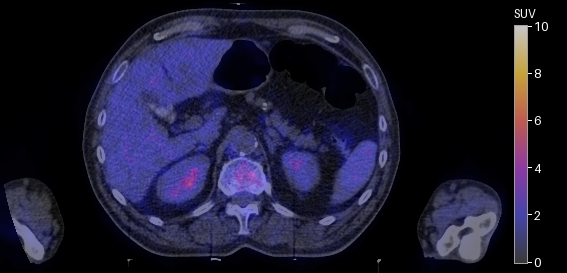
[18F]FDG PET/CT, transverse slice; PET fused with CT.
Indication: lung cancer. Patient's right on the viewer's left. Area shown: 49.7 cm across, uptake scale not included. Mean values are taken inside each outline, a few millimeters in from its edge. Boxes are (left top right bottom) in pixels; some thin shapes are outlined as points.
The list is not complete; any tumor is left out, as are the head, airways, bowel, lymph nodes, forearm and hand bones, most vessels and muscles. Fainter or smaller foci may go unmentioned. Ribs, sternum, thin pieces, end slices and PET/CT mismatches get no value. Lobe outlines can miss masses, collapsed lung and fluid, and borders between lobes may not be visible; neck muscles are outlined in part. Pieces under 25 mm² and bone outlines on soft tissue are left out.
Abdominal level.
Anatomy and uptake:
Left adrenal gland: (264 135 283 154)
Right adrenal gland: (195 144 210 149)
Gallbladder: (144 95 153 103)
Left kidney: (281 151 320 190); SUVmean about 2.0
Right kidney: (155 155 210 203); SUVmean about 2.4
Liver: (103 38 231 201); SUVmean about 1.8
Pancreas: outline 274,110 289,125 297,128 300,135 313,135 317,146 301,146 281,134 268,121 and (249 95 262 106); SUVmean about 0.9
Spleen: (332 141 376 203); SUVmean about 1.9
Stomach: (209 38 271 94); SUVmean about 0.3
Aorta: (231 128 256 154); SUVmean about 1.1
Inferior vena cava: (198 130 219 143)
Portal and splenic vein: (184 115 202 127) and (268 127 277 137)
Left deep back muscles: (251 215 317 244); SUVmean about 0.7
Right deep back muscles: (166 215 236 243); SUVmean about 0.7
Left humerus: (437 212 495 255); SUVmean about 0.4
Right humerus: (16 224 43 258); SUVmean about 0.8
Vertebrae (parts of two levels): (218 158 267 194) and (226 204 231 214) and (231 205 257 234); SUVmean about 2.4
Right ribs: (114 61 126 81) and (98 110 105 124) and (97 145 103 161) and (112 188 125 203) and (192 203 211 215) and (149 218 162 224)
Left ribs: (363 64 377 87) and (380 116 385 130) and (380 150 387 166) and (358 190 371 203) and (274 205 296 215) and (320 216 334 224)
On PET there is increased uptake at (185 175 193 185), in or next to the right kidney (peak SUV 5.1 in this picture).